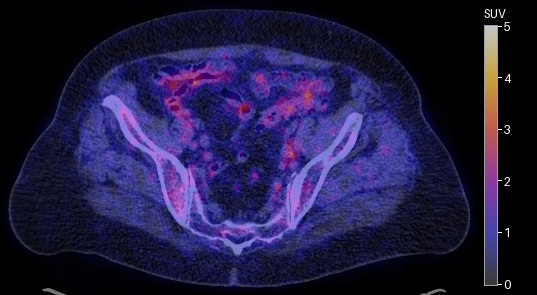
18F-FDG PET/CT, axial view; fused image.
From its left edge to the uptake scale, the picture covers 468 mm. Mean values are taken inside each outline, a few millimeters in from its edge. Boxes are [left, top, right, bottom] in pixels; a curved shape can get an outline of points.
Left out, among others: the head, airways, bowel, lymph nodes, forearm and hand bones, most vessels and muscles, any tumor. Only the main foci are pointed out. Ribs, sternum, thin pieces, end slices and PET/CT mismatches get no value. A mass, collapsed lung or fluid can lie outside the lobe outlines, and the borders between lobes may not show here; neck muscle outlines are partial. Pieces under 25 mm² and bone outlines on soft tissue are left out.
Pelvic level.
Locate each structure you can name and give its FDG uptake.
Left iliac artery: [292, 141, 297, 148]. Right iliac artery: [190, 142, 196, 149]. Left iliac vein at [281, 146, 292, 157]. The right iliac vein is at [200, 135, 208, 146]. The left gluteus maximus is at [287, 192, 399, 246], SUVmean 0.6. The right gluteus maximus is at [86, 186, 189, 246], SUVmean 0.7. Left gluteus medius, [323, 126, 408, 198], SUVmean 1.0. Right gluteus medius, [80, 118, 159, 195], SUVmean 0.9. The left gluteus minimus is at outline 367,118 379,118 383,128 362,155 337,168 337,162 357,141, SUVmean 0.8. The right gluteus minimus is at outline 103,112 114,116 120,131 133,146 148,156 149,161 116,145 107,131 101,115, SUVmean 0.9. Left iliopsoas [295, 96, 363, 157]: SUVmean 1.0. Right iliopsoas, [129, 101, 192, 152], SUVmean 1.0. Left ilium, outline 354,113 362,115 362,120 353,146 329,167 311,206 292,228 289,204 293,181 310,159 330,145 344,122, SUVmean 1.3. Right ilium, outline 110,95 117,96 142,131 186,170 188,200 183,225 167,208 152,156 133,145 121,129 115,113 103,105 104,99, SUVmean 1.5. Sacrum outline 190,176 203,217 213,226 224,221 240,226 268,223 286,206 288,189 291,228 271,242 255,238 243,246 239,254 235,254 231,246 224,245 220,238 195,234 186,225: SUVmean 1.2.